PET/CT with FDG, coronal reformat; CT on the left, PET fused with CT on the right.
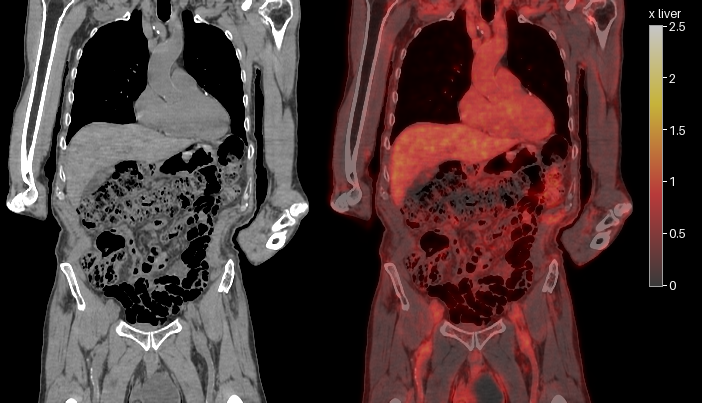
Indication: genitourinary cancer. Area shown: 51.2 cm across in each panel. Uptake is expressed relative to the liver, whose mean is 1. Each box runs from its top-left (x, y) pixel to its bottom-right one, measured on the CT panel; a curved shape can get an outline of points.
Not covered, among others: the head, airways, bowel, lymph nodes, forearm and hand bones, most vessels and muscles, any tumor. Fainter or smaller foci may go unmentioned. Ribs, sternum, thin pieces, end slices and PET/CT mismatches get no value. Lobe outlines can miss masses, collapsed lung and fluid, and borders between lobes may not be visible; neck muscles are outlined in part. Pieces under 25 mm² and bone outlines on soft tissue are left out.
The plane lies in the front part of the trunk.
| Structure | Location | Uptake |
|---|---|---|
| urinary bladder | (139, 325) to (151, 329) | - |
| gallbladder | (82, 169) to (111, 198) | mean uptake 0.4 times the liver's |
| liver | (65, 123) to (193, 209) | here 1.0 times the whole liver's mean |
| left lower lobe | (239, 135) to (245, 143) | - |
| right lower lobe | outline (80, 122) (88, 122) (89, 124) (81, 126) (73, 133) (68, 143) (66, 143) (70, 125) (77, 125) | - |
| right middle lobe | (71, 81) to (144, 125) | mean uptake 0.1 times the liver's |
| left upper lobe | (182, 13) to (244, 137) | mean uptake 0.1 times the liver's |
| right upper lobe | (75, 13) to (148, 85) | mean uptake 0.1 times the liver's |
| stomach | (153, 145) to (215, 176) | mean uptake 0.3 times the liver's |
| myocardium | (185, 95) to (229, 140) | mean uptake 0.9 times the liver's |
| right atrium | (133, 85) to (165, 126) | mean uptake 0.9 times the liver's |
| left ventricle | (197, 101) to (224, 135) | mean uptake 0.9 times the liver's |
| right ventricle | (159, 85) to (202, 137) | mean uptake 0.9 times the liver's |
| aorta | (148, 40) to (181, 97) | mean uptake 0.9 times the liver's |
| left external iliac or femoral artery | (187, 300) to (195, 314) | - |
| left femoral artery | (199, 333) to (204, 340) | - |
| right external iliac or femoral artery | (107, 299) to (113, 310) | - |
| left external iliac or femoral vein | outline (187, 309) (191, 314) (191, 323) (198, 334) (198, 338) (195, 338) (193, 335) (192, 327) (185, 316) (185, 311) | - |
| right external iliac or femoral vein | (110, 305) to (119, 320) | mean uptake 0.9 times the liver's |
| pulmonary artery | (171, 67) to (195, 85) | mean uptake 0.9 times the liver's |
| left gluteus medius | (238, 292) to (242, 301) | - |
| right gluteus minimus | (62, 278) to (66, 296) | - |
| left iliopsoas | (197, 277) to (223, 340) | mean uptake 0.3 times the liver's |
| right iliopsoas | (79, 284) to (108, 349) | mean uptake 0.3 times the liver's |
| left pubic bone | (151, 318) to (181, 349) | mean uptake 0.4 times the liver's |
| left ilium | (217, 258) to (233, 294) | mean uptake 0.3 times the liver's |
| right pubic bone | (115, 321) to (150, 351) | mean uptake 0.4 times the liver's |
| right ilium | outline (62, 262) (67, 262) (72, 268) (74, 279) (77, 281) (79, 292) (85, 305) (84, 310) (79, 310) (78, 302) (72, 294) (69, 281) (62, 270) | mean uptake 0.4 times the liver's |
| left femur | (227, 394) to (242, 402) | - |
| right femur | (65, 397) to (77, 402) | - |
| left humerus | (259, 0) to (292, 49) and (289, 204) to (305, 217) | mean uptake 0.3 times the liver's |
| right humerus | outline (42, 0) (73, 0) (73, 2) (65, 10) (58, 26) (42, 112) (32, 151) (32, 179) (37, 191) (37, 197) (32, 204) (25, 204) (22, 200) (22, 193) (27, 190) (28, 186) (21, 173) (21, 142) (42, 31) (44, 15) | mean uptake 0.2 times the liver's |
| left scapula | (242, 0) to (251, 9) | - |
| right ribs | (116, 12) to (129, 20) and (91, 28) to (97, 36) and (76, 48) to (81, 58) and (72, 69) to (75, 78) and (69, 92) to (73, 102) and (65, 113) to (70, 125) and (60, 136) to (65, 148) and (60, 166) to (63, 179) and (56, 188) to (61, 195) | - |
| left ribs | (194, 15) to (207, 22) and (225, 31) to (231, 39) and (236, 48) to (240, 58) and (240, 70) to (245, 81) and (244, 95) to (246, 105) and (245, 117) to (248, 129) and (248, 145) to (253, 157) and (246, 179) to (250, 194) | - |